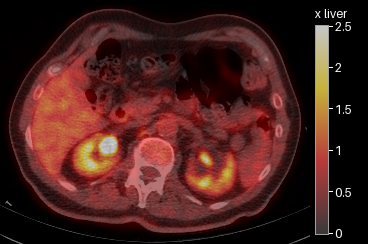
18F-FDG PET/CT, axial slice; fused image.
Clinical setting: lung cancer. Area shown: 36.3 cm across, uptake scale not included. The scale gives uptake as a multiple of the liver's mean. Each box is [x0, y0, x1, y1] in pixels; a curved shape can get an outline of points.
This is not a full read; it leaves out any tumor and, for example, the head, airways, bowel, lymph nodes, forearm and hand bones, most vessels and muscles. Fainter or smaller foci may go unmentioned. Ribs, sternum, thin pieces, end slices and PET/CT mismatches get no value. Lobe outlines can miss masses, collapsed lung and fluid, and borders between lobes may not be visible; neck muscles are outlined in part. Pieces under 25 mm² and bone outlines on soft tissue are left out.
The slice passes through the abdomen.
Gallbladder at [74, 70, 90, 87]. The left kidney is at [185, 155, 234, 195], mean uptake 1.1 times the liver's. Right kidney, [73, 133, 120, 176], mean uptake 1.7 times the liver's. The liver is at [33, 46, 107, 174], mean uptake on this slice 1.0 times the whole liver's mean. Pancreas [126, 96, 156, 117] and [205, 127, 227, 139]: mean uptake 0.6 times the liver's. Spleen [237, 138, 269, 186]: mean uptake 0.7 times the liver's. Aorta, [157, 118, 178, 136], mean uptake 0.8 times the liver's. The inferior vena cava is at [135, 116, 150, 124]. Left deep back muscles [148, 192, 200, 218]: mean uptake 0.4 times the liver's. Right deep back muscles [81, 184, 136, 208]: mean uptake 0.5 times the liver's. The right psoas is at [126, 157, 129, 162]. Vertebrae (parts of two levels) [125, 138, 173, 193] and [133, 178, 157, 207]: mean uptake 0.9 times the liver's. The right ribs are at [33, 85, 42, 98] and [25, 126, 31, 147] and [59, 180, 74, 190]. Left ribs at [273, 94, 281, 107] and [276, 125, 281, 136] and [260, 165, 269, 179] and [187, 196, 201, 204] and [210, 201, 228, 208].
Increased uptake in or close to the left kidney lies at [201, 180, 207, 185] and [203, 156, 208, 162]; highest among them: peak above 2.5 times the liver's mean, the top of the scale. Increased uptake in or close to the right kidney lies at [84, 154, 95, 168], [85, 145, 90, 151] and [100, 137, 116, 153]; brightest of these: peak above 2.5 times the liver's mean, the top of the scale.